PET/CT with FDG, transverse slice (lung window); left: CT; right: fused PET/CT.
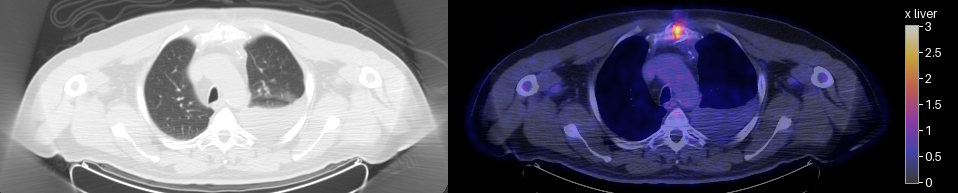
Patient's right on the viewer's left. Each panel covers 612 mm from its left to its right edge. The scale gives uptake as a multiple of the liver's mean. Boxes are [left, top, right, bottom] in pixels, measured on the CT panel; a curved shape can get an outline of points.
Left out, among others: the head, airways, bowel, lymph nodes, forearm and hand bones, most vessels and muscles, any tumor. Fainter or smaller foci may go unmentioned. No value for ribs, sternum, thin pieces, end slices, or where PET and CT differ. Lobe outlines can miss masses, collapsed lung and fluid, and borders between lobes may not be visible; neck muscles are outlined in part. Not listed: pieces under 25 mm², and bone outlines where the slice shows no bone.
Chest.
| Structure | Location | Uptake |
|---|---|---|
| left upper lobe | [247, 35, 304, 106] | mean uptake 0.3 times the liver's |
| right upper lobe | [144, 38, 211, 138] | mean uptake 0.3 times the liver's |
| aorta | [204, 56, 247, 105] | mean uptake 0.7 times the liver's |
| left deep back muscles | [228, 146, 253, 164] | mean uptake 0.3 times the liver's |
| right deep back muscles | [194, 146, 221, 164] | mean uptake 0.3 times the liver's |
| left humerus | [360, 66, 380, 86] | mean uptake 0.6 times the liver's |
| right humerus | [65, 75, 86, 95] | mean uptake 0.6 times the liver's |
| left scapula | outline 331,116 338,119 337,125 326,130 307,152 295,159 293,157 294,155 304,152 314,143 | - |
| right scapula | outline 118,123 123,126 129,137 141,151 151,156 157,156 158,159 153,160 142,154 128,138 117,136 113,131 113,126 | - |
| sternum | [202, 25, 244, 42] | - |
| vertebrae (parts of two levels) | [213, 109, 235, 127] and outline 218,127 216,136 221,143 224,144 229,140 231,136 229,128 233,128 234,132 249,144 249,147 233,144 223,151 215,144 210,144 200,148 199,143 211,136 | - |
| right ribs | [160, 33, 177, 49] and [138, 90, 148, 121] and outline 211,125 213,128 211,133 196,143 194,141 193,145 189,147 173,148 166,145 162,140 164,138 174,142 189,141 204,133 | - |
| left ribs | [274, 32, 289, 47] and [306, 75, 312, 101] and outline 303,117 304,120 299,129 289,140 284,141 285,134 and [236, 126, 250, 137] | - |
There is a focus of increased uptake in the sternum (peak over 3 x liver, where the scale ends), at [222, 27, 228, 36]. A focus of increased uptake lies in the chest, near the midline, next to the sternum, at [222, 23, 229, 25]; peak uptake 1.8 times the liver's mean.